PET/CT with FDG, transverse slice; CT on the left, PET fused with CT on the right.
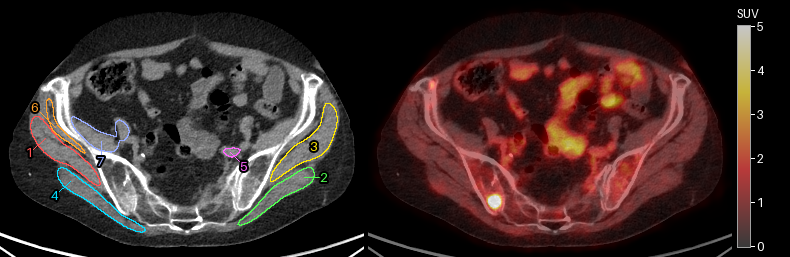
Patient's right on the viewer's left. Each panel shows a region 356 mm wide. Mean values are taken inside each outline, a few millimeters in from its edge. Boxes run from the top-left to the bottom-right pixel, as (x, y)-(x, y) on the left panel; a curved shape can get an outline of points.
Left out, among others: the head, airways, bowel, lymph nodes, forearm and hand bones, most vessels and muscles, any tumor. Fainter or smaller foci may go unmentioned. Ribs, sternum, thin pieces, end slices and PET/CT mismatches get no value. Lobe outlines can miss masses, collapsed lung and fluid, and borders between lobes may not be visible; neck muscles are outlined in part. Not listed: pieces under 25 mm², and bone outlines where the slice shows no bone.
The slice passes through the pelvis.
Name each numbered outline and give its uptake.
1: right gluteus medius, mean SUV 0.8
2: left gluteus maximus, mean SUV 0.8
3: left gluteus medius, mean SUV 0.8
4: right gluteus maximus, mean SUV 0.9
5: left iliac vein
6: right gluteus minimus
7: right iliopsoas muscle, mean SUV 0.8
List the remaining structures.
Left iliac artery: (240, 141)-(248, 150)
Right iliac artery: (127, 136)-(137, 142)
Right iliac vein: (132, 143)-(138, 152)
Left gluteus minimus: (286, 126)-(312, 149)
Left iliacus muscle: outline (301, 97) (304, 109) (296, 126) (273, 146) (256, 149) (258, 136) (290, 116); mean SUV 0.8
Left psoas muscle: (239, 117)-(253, 136)
Left iliac bone: outline (308, 75) (321, 80) (311, 121) (278, 153) (251, 205) (239, 210) (236, 189) (242, 166) (256, 153) (278, 143) (296, 126) (304, 110) (303, 77); mean SUV 1.5
Right iliac bone: outline (56, 78) (63, 78) (68, 83) (68, 115) (76, 130) (95, 148) (125, 161) (133, 198) (132, 207) (126, 214) (118, 210) (89, 150) (60, 126) (55, 97) (43, 89); mean SUV 1.3 outside the focus
Sacrum: outline (128, 164) (142, 174) (153, 194) (179, 208) (196, 207) (201, 217) (217, 207) (214, 199) (224, 188) (227, 177) (239, 167) (236, 211) (224, 224) (208, 223) (198, 229) (190, 229) (190, 221) (180, 221) (180, 230) (167, 225) (148, 225) (133, 212) (134, 197) (126, 170); mean SUV 0.9
A focus of increased uptake lies in the right iliac bone, at (120, 196)-(132, 207); peak above the display maximum of SUV 5.